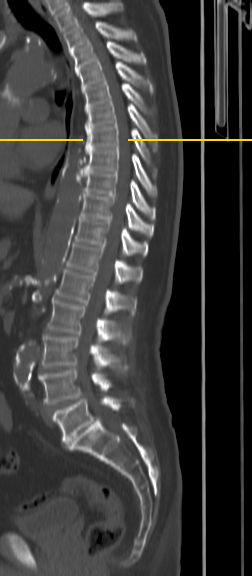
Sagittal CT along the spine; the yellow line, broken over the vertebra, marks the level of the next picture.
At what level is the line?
The line runs through the body of T7.
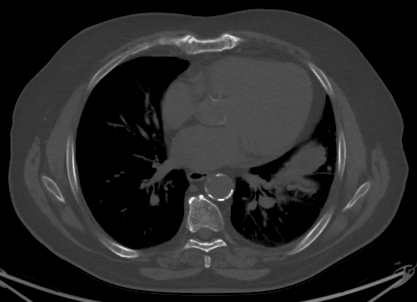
Transverse CT slice, bone window.
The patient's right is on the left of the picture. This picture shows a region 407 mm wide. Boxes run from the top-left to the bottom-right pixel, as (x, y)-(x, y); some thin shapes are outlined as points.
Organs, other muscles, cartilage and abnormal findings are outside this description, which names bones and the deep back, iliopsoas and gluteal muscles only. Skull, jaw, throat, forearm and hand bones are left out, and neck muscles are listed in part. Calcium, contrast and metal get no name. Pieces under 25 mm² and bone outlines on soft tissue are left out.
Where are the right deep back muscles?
At (162, 250)-(201, 269).
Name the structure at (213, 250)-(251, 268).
Left deep back muscles.
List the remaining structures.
Left scapula: (344, 182)-(369, 209)
Left 6th rib: (338, 135)-(345, 177)
Right 7th rib: (103, 241)-(141, 257)
Part of T6: (204, 255)-(209, 267)
Left 5th rib: (312, 66)-(333, 97)
Right 5th rib: outline (128, 52) (90, 90) (87, 90) (90, 81) (98, 71) (115, 58)
T7 vertebra: (187, 195)-(222, 232) and (175, 238)-(226, 254)
Right scapula: (43, 177)-(63, 201)
Right 6th rib: (67, 140)-(77, 201)
Sternum: (189, 37)-(226, 53)
Left 7th rib: outline (327, 215) (329, 215) (328, 220) (315, 239) (296, 253) (285, 253) (300, 242)